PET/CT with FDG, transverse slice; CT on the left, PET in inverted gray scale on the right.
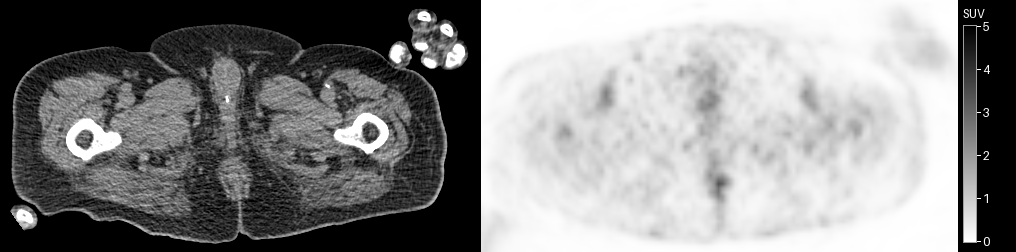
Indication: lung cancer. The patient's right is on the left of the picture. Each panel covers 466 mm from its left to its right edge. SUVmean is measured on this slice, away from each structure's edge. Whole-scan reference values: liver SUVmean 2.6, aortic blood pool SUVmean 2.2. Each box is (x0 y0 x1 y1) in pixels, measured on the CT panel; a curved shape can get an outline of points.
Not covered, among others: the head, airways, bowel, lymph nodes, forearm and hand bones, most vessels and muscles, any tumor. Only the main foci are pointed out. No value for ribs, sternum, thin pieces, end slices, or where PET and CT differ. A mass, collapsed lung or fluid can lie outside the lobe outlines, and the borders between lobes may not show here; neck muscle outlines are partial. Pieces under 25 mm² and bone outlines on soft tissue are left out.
Level of the upper thighs, below the pelvic bones.
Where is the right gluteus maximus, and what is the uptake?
At (80 168 186 214); SUVmean about 0.7.
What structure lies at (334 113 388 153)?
Left femur, SUVmean about 1.1.
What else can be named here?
Left gluteus maximus: (303 168 386 205); SUVmean about 0.4
Right femur: (66 118 121 160); SUVmean about 1.1